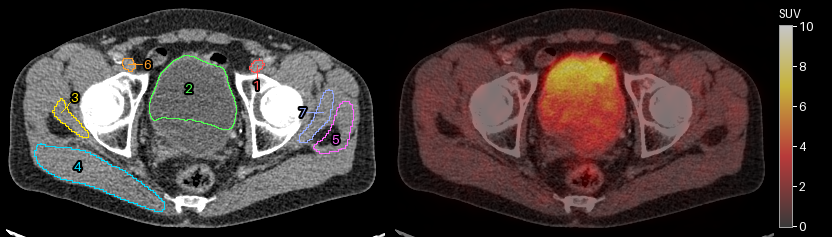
18F-FDG PET/CT, axial slice; CT on the left, PET fused with CT on the right.
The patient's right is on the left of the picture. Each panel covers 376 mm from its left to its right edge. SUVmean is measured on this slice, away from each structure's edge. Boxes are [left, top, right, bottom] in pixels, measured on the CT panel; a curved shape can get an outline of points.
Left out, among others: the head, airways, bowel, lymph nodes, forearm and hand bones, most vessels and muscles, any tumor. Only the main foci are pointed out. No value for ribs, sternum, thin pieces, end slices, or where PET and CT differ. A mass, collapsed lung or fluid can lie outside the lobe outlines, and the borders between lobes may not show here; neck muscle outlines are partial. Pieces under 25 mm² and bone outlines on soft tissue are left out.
Pelvis.
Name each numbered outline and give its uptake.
1: left external iliac or femoral vein
2: bladder, SUV up to 7.9 here
3: right gluteus minimus, mean SUV 1.2
4: right gluteus maximus, mean SUV 1.0
5: left gluteus medius, mean SUV 1.0
6: right external iliac or femoral vein
7: left gluteus minimus, mean SUV 1.1
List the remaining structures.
Left external iliac or femoral artery: [265, 55, 273, 63]
Right external iliac or femoral artery: [112, 52, 121, 62]
Left gluteus maximus: [217, 149, 350, 209]; mean SUV 0.9
Right gluteus medius: [23, 83, 62, 145]; mean SUV 1.3
Left iliopsoas muscle: [271, 55, 316, 80]; mean SUV 1.3
Right iliopsoas muscle: [69, 49, 111, 76]; mean SUV 1.1
Left pelvic bone around the acetabulum: [236, 73, 299, 157]; mean SUV 1.0
Right pelvic bone around the acetabulum: [86, 72, 148, 157]; mean SUV 0.8
Coccyx or lowest sacrum: [171, 195, 213, 211]
Left femur: [260, 84, 303, 126]; mean SUV 0.6
Right femur: [79, 83, 123, 124]; mean SUV 0.6